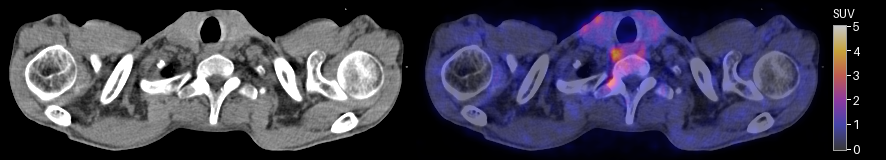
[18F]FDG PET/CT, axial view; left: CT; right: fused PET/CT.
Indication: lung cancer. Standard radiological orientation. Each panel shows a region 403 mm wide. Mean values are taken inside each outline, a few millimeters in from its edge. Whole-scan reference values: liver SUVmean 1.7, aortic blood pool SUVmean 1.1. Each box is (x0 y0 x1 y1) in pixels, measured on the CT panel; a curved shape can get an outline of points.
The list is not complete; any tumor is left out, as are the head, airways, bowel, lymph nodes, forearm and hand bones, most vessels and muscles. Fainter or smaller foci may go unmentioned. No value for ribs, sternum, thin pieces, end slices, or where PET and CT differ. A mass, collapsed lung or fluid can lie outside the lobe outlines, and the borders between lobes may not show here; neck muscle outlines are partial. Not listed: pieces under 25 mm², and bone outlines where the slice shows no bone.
Lower neck and top of the chest.
Left thyroid lobe: (226 30 238 47). Right thyroid lobe at (188 30 198 48). Left deep back muscles (221 97 248 121): SUVmean about 0.6. The right deep back muscles are at (178 97 206 121), SUVmean about 0.5. The left clavicle is at (275 58 301 100), SUVmean about 0.5. The right clavicle is at (98 54 132 103), SUVmean about 0.4. The left humerus is at (336 51 383 99), SUVmean about 0.2. Right humerus (25 45 76 100): SUVmean about 0.3. Left scapula, (305 53 350 100) and (331 112 357 132), SUVmean about 0.5. Right scapula (45 104 70 125) and (91 55 101 71): SUVmean about 0.5. Vertebrae (parts of two levels), (198 55 233 75) and (178 73 209 98) and (225 78 238 85) and outline 233,82 240,83 224,96 218,109 217,121 210,123 211,102 204,90 207,89 210,95 217,98 224,87 and (241 86 257 98), SUVmean about 1.7. Right rib at (141 73 189 92).
A focus of increased uptake lies in the lower neck, near the midline, next to the spine and the right thyroid lobe, at (195 49 205 61); peak SUV 3.8 in this picture.